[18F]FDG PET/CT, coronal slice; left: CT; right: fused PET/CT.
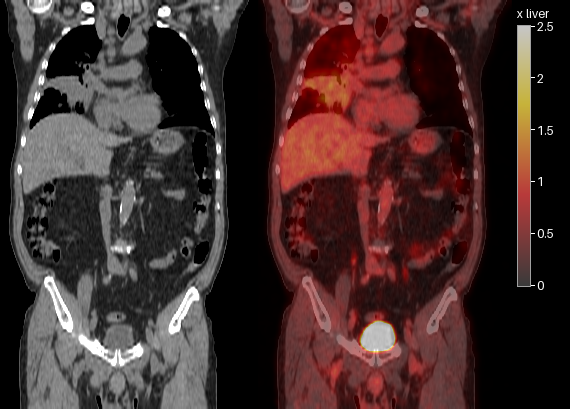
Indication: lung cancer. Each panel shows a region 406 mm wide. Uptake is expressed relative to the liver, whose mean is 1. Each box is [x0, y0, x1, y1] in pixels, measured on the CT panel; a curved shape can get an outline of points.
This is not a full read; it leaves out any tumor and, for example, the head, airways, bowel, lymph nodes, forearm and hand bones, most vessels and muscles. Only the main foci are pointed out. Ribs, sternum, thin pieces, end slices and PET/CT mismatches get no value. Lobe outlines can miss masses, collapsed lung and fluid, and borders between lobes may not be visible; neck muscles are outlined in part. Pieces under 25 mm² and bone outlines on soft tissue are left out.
The plane lies in the middle of the trunk.
The urinary bladder is at [104, 325, 133, 349], peak over 2.5 x liver, where the scale ends. The liver is at [23, 112, 131, 193], mean uptake on this slice 1.0 times the whole liver's mean. Left lower lobe outline 198,97 203,100 213,133 212,130 206,130 200,124 188,124 187,121 184,124 165,124 164,127 160,127 163,122 178,116 187,103 192,103: mean uptake 0.1 times the liver's. Right lower lobe: outline 48,91 52,91 55,94 55,96 48,97 49,103 51,100 55,100 55,108 53,108 53,103 51,102 50,111 47,112 47,115 40,115 30,127 34,112 40,100 43,100 44,97 46,97 46,108 48,108. The left upper lobe is at [147, 28, 202, 111], mean uptake 0.2 times the liver's. The right upper lobe is at [47, 25, 95, 74] and [97, 41, 100, 46], mean uptake 0.5 times the liver's. Pancreas at [149, 169, 162, 180]. Stomach [150, 128, 183, 155]: mean uptake 0.7 times the liver's. Left thyroid lobe: [135, 0, 140, 11]. Right thyroid lobe at [111, 3, 121, 18]. Myocardium, outline 141,94 154,94 155,97 158,97 162,118 153,130 130,130 127,127 126,122 131,122 132,125 148,125 149,122 153,121 154,109 152,103 148,102 147,99 141,99, mean uptake 0.5 times the liver's. The left atrium is at [108, 91, 138, 121], mean uptake 0.8 times the liver's. The right atrium is at [94, 100, 114, 124], mean uptake 0.8 times the liver's. Left ventricle, [127, 100, 153, 124], mean uptake 0.7 times the liver's. Aorta [119, 184, 134, 224] and [121, 34, 145, 55]: mean uptake 0.7 times the liver's. The left iliac artery is at [129, 269, 137, 280]. Left external iliac artery at [148, 318, 153, 327]. Right iliac artery at [103, 275, 110, 283] and [91, 309, 95, 314]. Left external iliac or femoral vein at [146, 328, 152, 346]. The left common iliac vein is at [115, 265, 125, 274]. The left femoral vein is at [151, 353, 156, 364]. The right iliac vein is at [89, 315, 96, 330]. Right common iliac vein at [108, 262, 114, 274]. Inferior vena cava: [100, 184, 116, 261] and [97, 169, 107, 174] and [98, 122, 109, 130]. Portal and splenic vein at [143, 172, 148, 177]. Pulmonary artery [98, 62, 140, 80]: mean uptake 0.8 times the liver's. Right gluteus medius at [31, 300, 45, 333]. Left gluteus minimus: [184, 303, 196, 327]. Right gluteus minimus [45, 290, 55, 327]: mean uptake 0.4 times the liver's. Left iliopsoas, [154, 293, 184, 364], mean uptake 0.3 times the liver's. Right iliopsoas, [57, 278, 90, 333] and [58, 347, 75, 367], mean uptake 0.5 times the liver's. The left ilium is at outline 191,287 197,290 198,299 194,299 190,303 186,314 181,318 180,327 174,333 171,333 169,325 172,318 179,311 180,306 183,305, mean uptake 0.3 times the liver's. Left pubic bone, [119, 343, 142, 364], mean uptake 0.5 times the liver's. Right ilium, outline 49,275 58,290 63,305 66,306 69,312 71,330 67,330 66,327 62,327 60,324 53,297 50,290 45,286 45,278 48,278, mean uptake 0.4 times the liver's. Right pubic bone outline 79,334 82,334 90,343 97,340 99,346 104,347 105,350 111,350 112,353 115,350 115,364 111,364 101,355 95,355 86,346 83,346 83,343 80,342: mean uptake 0.5 times the liver's. Left clavicle: [159, 9, 169, 18]. The right clavicle is at [82, 3, 92, 11]. Right humerus, [28, 0, 51, 11], mean uptake 0.2 times the liver's. Right ribs: [82, 19, 93, 24] and [62, 28, 69, 33] and [50, 44, 54, 52] and [42, 62, 47, 68] and [39, 75, 43, 83] and [34, 94, 39, 102] and [28, 109, 33, 118] and [21, 137, 24, 146] and [18, 165, 20, 174]. The left ribs are at [157, 22, 167, 30] and [179, 31, 185, 40] and [192, 47, 196, 55] and [198, 66, 202, 74] and [201, 81, 205, 90] and [205, 100, 208, 108] and [211, 119, 215, 127] and [217, 144, 219, 152] and [216, 169, 219, 177].
A focus of increased uptake lies in the chest, right of the midline, at [64, 97, 66, 99]; peak uptake 1.3 times the liver's mean.